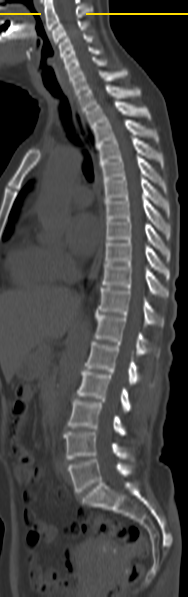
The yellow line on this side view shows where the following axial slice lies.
Level: C2.
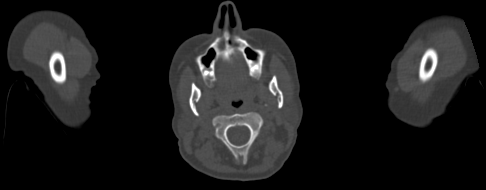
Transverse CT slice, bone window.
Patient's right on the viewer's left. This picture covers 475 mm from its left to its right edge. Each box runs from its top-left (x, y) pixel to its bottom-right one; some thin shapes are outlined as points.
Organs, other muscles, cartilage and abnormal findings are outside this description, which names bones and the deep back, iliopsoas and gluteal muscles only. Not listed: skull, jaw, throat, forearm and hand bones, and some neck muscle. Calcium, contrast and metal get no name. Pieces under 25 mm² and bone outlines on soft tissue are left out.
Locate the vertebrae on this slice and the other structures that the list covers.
| Structure | Location |
|---|---|
| C2 vertebra | (212, 113) to (262, 163) |
| left humerus | (418, 47) to (437, 83) |
| right humerus | (49, 50) to (66, 84) |